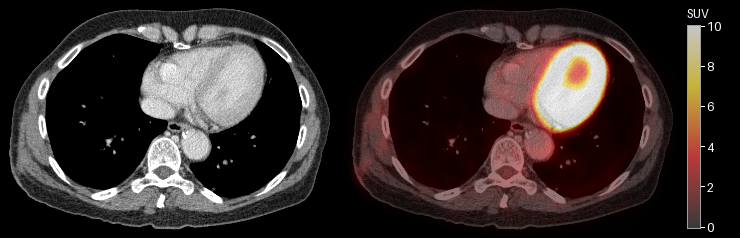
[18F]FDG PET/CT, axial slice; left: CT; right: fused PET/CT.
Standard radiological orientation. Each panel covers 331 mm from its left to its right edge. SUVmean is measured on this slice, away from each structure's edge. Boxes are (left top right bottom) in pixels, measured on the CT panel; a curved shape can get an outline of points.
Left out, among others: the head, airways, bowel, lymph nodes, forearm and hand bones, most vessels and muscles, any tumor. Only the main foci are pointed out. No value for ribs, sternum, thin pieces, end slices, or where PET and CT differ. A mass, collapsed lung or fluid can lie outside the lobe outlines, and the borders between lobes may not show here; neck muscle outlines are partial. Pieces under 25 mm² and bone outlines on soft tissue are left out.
Chest.
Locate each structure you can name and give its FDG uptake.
Outlined structures:
Lower lobe of the left lung: (191 107 300 196); mean SUV 0.7
Lower lobe of the right lung: (47 71 166 189); mean SUV 0.5
Middle lobe of the right lung: (62 34 159 87); mean SUV 0.4
Upper lobe of the left lung: (256 40 301 109); mean SUV 0.5
Heart muscle: outline 237,44 249,45 263,57 266,67 263,93 255,109 239,123 216,126 197,112 191,93 214,60; above the display maximum of SUV 10
Right atrium: (144 70 187 110); mean SUV 1.5
Left ventricle: (202 51 256 116); above the display maximum of SUV 10
Right ventricle: (159 44 232 95); mean SUV 2.4
Aorta: (180 130 209 159); mean SUV 2.0
IVC: (140 97 173 118)
Left paraspinal muscles: (167 190 212 210); mean SUV 0.7
Right paraspinal muscles: (114 188 156 209); mean SUV 0.8
Vertebrae (parts of two levels): (148 137 179 169) and (133 174 192 193) and (157 196 164 206); mean SUV 1.6
Right ribs: (59 44 81 67) and (39 79 49 98) and (39 114 46 136) and (48 156 67 181) and (91 188 115 198)
Left ribs: (262 37 290 59) and (299 85 309 106) and (297 125 306 146) and (261 171 286 193) and (202 190 221 203)